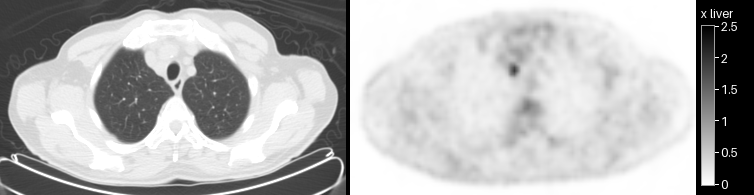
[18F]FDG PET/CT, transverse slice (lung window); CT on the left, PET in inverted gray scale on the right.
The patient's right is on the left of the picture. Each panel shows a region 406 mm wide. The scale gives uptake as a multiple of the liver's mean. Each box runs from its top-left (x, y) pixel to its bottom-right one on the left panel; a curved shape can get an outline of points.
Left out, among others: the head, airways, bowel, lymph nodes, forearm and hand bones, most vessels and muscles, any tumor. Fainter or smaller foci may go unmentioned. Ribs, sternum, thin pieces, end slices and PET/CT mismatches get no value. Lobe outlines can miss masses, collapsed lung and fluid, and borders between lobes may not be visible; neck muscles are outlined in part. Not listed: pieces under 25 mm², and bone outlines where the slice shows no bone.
The slice passes through the chest.
| Structure | Location | Uptake |
|---|---|---|
| left upper lobe | (182, 48) to (250, 140) | mean uptake 0.2 times the liver's |
| right upper lobe | (94, 47) to (173, 143) | mean uptake 0.2 times the liver's |
| left deep back muscles | (179, 141) to (199, 158) | mean uptake 0.3 times the liver's |
| right deep back muscles | (149, 142) to (171, 161) | mean uptake 0.3 times the liver's |
| left clavicle | (186, 33) to (195, 41) | - |
| left scapula | outline (285, 98) (294, 99) (297, 109) (286, 114) (266, 140) (262, 149) (264, 158) (254, 161) (248, 156) (239, 156) (230, 163) (231, 149) (247, 139) (258, 137) (269, 126) (276, 107) | mean uptake 0.3 times the liver's |
| right scapula | outline (63, 108) (72, 114) (81, 135) (95, 146) (121, 156) (122, 169) (116, 165) (103, 168) (89, 165) (92, 157) (90, 149) (76, 138) (66, 124) (57, 123) (52, 117) (55, 110) | mean uptake 0.6 times the liver's |
| sternum | (145, 20) to (193, 38) | - |
| vertebrae (parts of two levels) | (162, 97) to (189, 120) and outline (165, 124) (174, 136) (185, 124) (200, 147) (194, 147) (184, 136) (168, 137) (155, 147) (149, 147) (150, 142) (163, 130) and (173, 154) to (176, 160) | mean uptake 1.1 times the liver's |
| right ribs | (123, 39) to (127, 45) and (90, 65) to (100, 87) and (91, 111) to (100, 128) and outline (160, 117) (161, 128) (147, 144) (144, 140) (141, 146) (129, 152) (122, 152) (109, 145) (109, 142) (121, 145) (139, 143) (151, 133) | - |
| left ribs | (210, 39) to (233, 59) and (249, 79) to (256, 95) and (243, 116) to (252, 131) and outline (190, 116) (194, 126) (208, 140) (231, 147) (230, 149) (218, 150) (202, 144) (189, 127) (188, 119) | - |
A focus of increased uptake lies in the chest, near the midline, next to the right upper lobe, at (161, 65) to (167, 74); peak uptake 1.9 times the liver's mean.